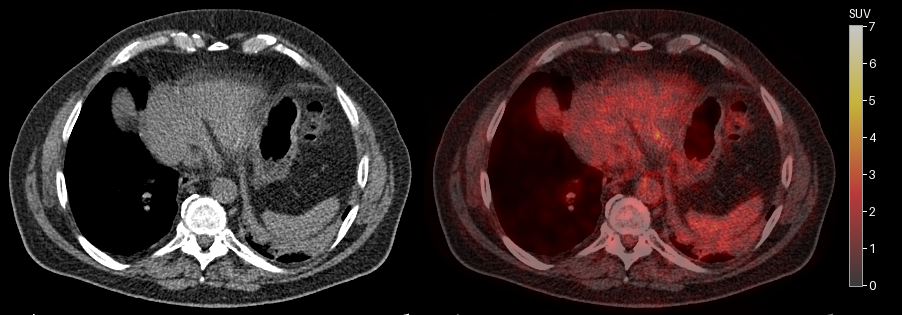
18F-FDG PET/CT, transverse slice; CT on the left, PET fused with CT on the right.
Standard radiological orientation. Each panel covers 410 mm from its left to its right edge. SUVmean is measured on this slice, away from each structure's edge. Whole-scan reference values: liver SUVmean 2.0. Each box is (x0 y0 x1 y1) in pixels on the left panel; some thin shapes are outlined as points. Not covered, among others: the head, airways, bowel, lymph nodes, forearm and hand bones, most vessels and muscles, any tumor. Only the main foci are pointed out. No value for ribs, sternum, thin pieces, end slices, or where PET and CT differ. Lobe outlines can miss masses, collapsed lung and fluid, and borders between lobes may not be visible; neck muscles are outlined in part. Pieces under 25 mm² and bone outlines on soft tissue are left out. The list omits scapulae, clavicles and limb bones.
Level of the lung bases and upper abdomen.
Liver: (117 94 130 113). Left lower lobe at (277 251 321 262) and (253 242 277 258) and (343 208 349 216). Right lower lobe, (65 111 176 255), SUVmean 0.6, well below the liver. Right middle lobe, (76 73 145 125), SUVmean 0.6, well below the liver. Spleen (263 197 338 247): SUVmean 2.1, similar to the liver. The stomach is at (254 100 299 184), SUVmean 1.1, below the liver. Myocardium (214 105 259 153): SUVmean 1.8, similar to the liver. The right atrium is at (146 91 202 162), SUVmean 1.7, similar to the liver. Right ventricle, (180 79 255 122), SUVmean 1.9, similar to the liver. The aorta is at (211 177 238 202), SUVmean 1.9, similar to the liver. Inferior vena cava at (157 156 184 164). Left deep back muscles, (208 260 259 285), SUVmean 0.9. Right deep back muscles, (149 257 198 281), SUVmean 0.8. The vertebrae (parts of two levels) are at outline 200,199 216,202 222,208 223,217 225,218 223,227 221,227 220,219 215,217 214,208 208,204 200,204 189,215 187,211 191,209 194,202 and (186 238 196 247) and (210 238 225 249) and outline 183,247 196,250 201,254 221,250 225,250 225,252 214,256 205,266 201,267 197,257 191,253 184,252. The right ribs are at (112 45 133 64) and (63 103 79 141) and (57 173 65 207) and outline 181,227 185,234 184,242 170,252 151,258 176,236 177,230 and outline 80,237 114,262 128,265 127,267 114,269 103,264 83,247. Left ribs: (289 51 307 67) and (337 88 358 125) and (357 157 367 188) and (331 208 356 249) and outline 228,230 243,246 276,269 269,270 242,258 225,243.